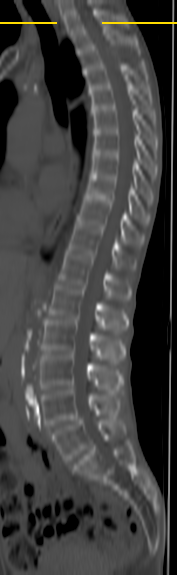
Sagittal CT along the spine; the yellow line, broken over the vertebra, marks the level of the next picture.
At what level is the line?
The line runs through the body of T1.
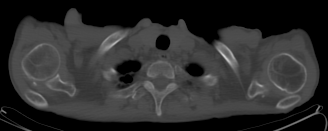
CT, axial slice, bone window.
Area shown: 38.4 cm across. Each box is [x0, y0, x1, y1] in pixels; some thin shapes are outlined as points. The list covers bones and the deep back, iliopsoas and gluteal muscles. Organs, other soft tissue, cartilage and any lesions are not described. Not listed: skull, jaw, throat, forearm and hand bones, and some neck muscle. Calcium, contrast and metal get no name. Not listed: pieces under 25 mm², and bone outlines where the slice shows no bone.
On this slice:
- T1 vertebra: [147, 61, 174, 78] and outline 144,84 152,85 158,91 163,90 169,84 177,86 162,99 159,115 156,113 155,100
- Part of T2: [132, 89, 143, 99] and [146, 81, 152, 85]
- Left 1st rib: [201, 75, 215, 85]
- Right 1st rib: [104, 69, 116, 79]
- Right 2nd rib: [116, 81, 141, 97]
- Left clavicle: [217, 44, 237, 72]
- Right clavicle: [97, 33, 122, 58]
- Left humerus: [269, 53, 306, 94]
- Right humerus: [21, 43, 59, 84]
- Left scapula: [248, 79, 267, 97] and [277, 94, 299, 107]
- Right scapula: [45, 74, 75, 95] and [26, 89, 46, 106]
- Left deep back muscles: [164, 95, 185, 113]
- Right deep back muscles: [134, 95, 152, 111]